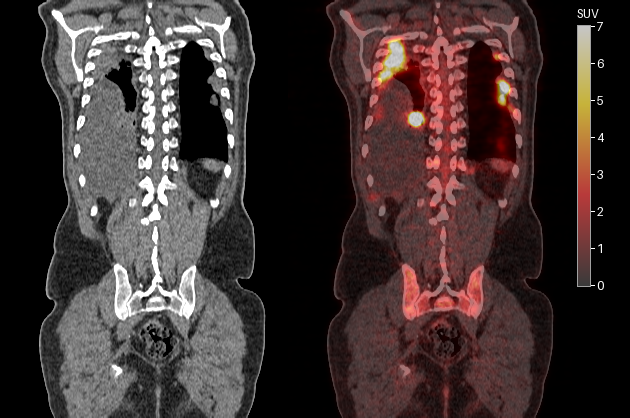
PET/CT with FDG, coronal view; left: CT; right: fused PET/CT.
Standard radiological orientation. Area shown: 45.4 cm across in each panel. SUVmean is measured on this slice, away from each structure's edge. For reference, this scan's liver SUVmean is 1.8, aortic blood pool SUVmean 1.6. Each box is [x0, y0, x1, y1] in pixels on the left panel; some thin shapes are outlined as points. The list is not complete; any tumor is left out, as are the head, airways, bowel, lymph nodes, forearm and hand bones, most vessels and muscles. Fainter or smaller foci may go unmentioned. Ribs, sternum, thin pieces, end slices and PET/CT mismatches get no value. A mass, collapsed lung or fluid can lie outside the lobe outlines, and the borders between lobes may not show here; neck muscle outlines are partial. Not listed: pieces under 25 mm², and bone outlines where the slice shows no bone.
The plane lies in the back part of the trunk.
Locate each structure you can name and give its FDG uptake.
Outlined structures:
Lower lobe of the left lung: [180, 43, 226, 160]; mean SUV 0.5, well below the liver
Spleen: [204, 159, 218, 170]
Left paraspinal muscles: [159, 191, 203, 288] and [152, 7, 173, 40]; mean SUV 0.7
Right paraspinal muscles: [110, 208, 152, 286] and [126, 11, 147, 42]; mean SUV 0.7
Left gluteus maximus: [178, 283, 239, 417]; mean SUV 0.5
Right gluteus maximus: [61, 285, 131, 417]; mean SUV 0.5
Left gluteus medius: [196, 274, 205, 297]
Right gluteus medius: [98, 270, 114, 314]; mean SUV 0.5
Left iliac bone: [179, 266, 195, 318]; mean SUV 2.4
Right iliac bone: [115, 264, 130, 320]; mean SUV 2.6
Right ischium: [113, 366, 121, 374]
Sacrum: [127, 276, 182, 316]; mean SUV 2.4
Left scapula: outline 196,17 204,19 205,22 210,22 211,24 222,24 228,17 228,25 222,36 223,55 218,32 211,25 205,25 204,29 202,29 196,21
Right scapula: outline 52,9 56,9 61,13 63,20 71,30 84,30 93,26 102,26 97,33 94,31 82,31 75,37 73,59 76,66 82,69 81,80 77,80 71,57 71,37 63,29 60,22 54,18; mean SUV 0.9
Vertebrae (parts of 16 levels): [146, 17, 149, 23] and [149, 28, 153, 35] and [166, 28, 170, 35] and [132, 32, 138, 38] and [145, 37, 158, 48] and [155, 45, 170, 57] and [137, 47, 151, 59] and [158, 56, 166, 66] and [144, 58, 149, 68] and [148, 75, 151, 85] and [160, 75, 164, 83] and [162, 90, 165, 100] and [148, 92, 153, 104] and [148, 107, 154, 119] and [162, 107, 167, 115] and [148, 122, 154, 132] and [162, 122, 168, 132] and [147, 139, 152, 149] and [163, 139, 168, 149] and [145, 156, 151, 168] and [162, 156, 167, 170] and [157, 174, 175, 201] and [138, 176, 154, 201] and [141, 195, 147, 205] and [163, 195, 167, 203] and [129, 199, 134, 205] and [149, 204, 159, 220] and [141, 219, 145, 222] and [152, 227, 156, 243] and [152, 247, 156, 261] and [153, 262, 158, 273]; mean SUV 1.8
Right ribs: [92, 32, 129, 44] and [125, 45, 136, 51] and [88, 49, 99, 57] and [133, 58, 142, 65] and [85, 62, 93, 72] and [140, 71, 145, 81] and [83, 79, 92, 87] and [142, 86, 146, 96] and [82, 96, 89, 106] and [143, 101, 147, 113] and [77, 116, 83, 130] and [141, 116, 146, 128] and [141, 137, 146, 145] and [74, 144, 79, 156] and [138, 157, 144, 168] and [80, 174, 84, 185] and [92, 206, 97, 213]
Left ribs: [177, 26, 200, 33] and [171, 39, 185, 48] and [196, 39, 212, 48] and [210, 52, 220, 61] and [167, 56, 177, 65] and [216, 67, 224, 78] and [166, 69, 175, 80] and [166, 84, 172, 96] and [221, 88, 228, 98] and [168, 101, 174, 111] and [225, 109, 232, 123] and [169, 116, 176, 128] and [227, 135, 232, 147] and [169, 137, 176, 147] and [169, 157, 176, 170] and [224, 165, 229, 175] and [210, 199, 217, 205]
Focal uptake in the chest, right of the midline, at [118, 111, 138, 126]: peak above the display maximum of SUV 7. Increased uptake in the chest, right of the midline, next to a right rib covers [88, 39, 121, 89] (peak above the display maximum of SUV 7). A focus of increased uptake lies in the chest, left of the midline, next to the lower lobe of the left lung, at [207, 79, 226, 113]; peak above the display maximum of SUV 7. A focus of increased uptake lies in the chest, left of the midline, next to the lower lobe of the left lung and a left rib, at [205, 52, 211, 59]; SUV up to 4.2 here.